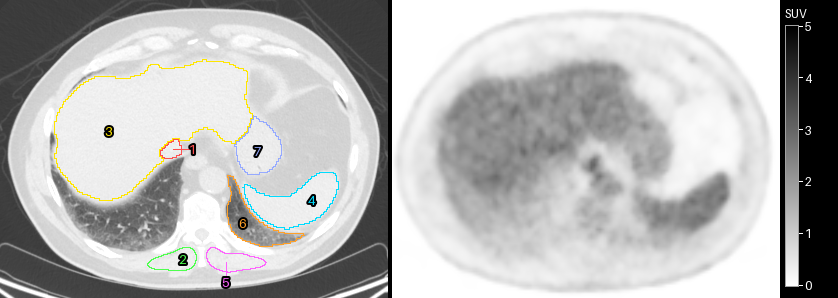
[18F]FDG PET/CT, transverse slice (lung window); CT on the left, PET in inverted gray scale on the right.
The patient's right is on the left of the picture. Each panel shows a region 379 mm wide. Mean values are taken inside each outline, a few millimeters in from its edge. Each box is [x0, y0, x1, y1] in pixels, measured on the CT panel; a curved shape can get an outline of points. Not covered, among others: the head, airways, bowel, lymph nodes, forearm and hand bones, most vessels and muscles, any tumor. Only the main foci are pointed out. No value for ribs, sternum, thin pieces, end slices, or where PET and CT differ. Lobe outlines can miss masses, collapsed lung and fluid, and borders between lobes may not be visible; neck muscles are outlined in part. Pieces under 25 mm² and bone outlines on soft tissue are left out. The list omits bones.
Level of the lung bases and upper abdomen.
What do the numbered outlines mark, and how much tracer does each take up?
1: IVC, mean SUV 2.3
2: right paraspinal muscles, mean SUV 0.5
3: liver, mean SUV 2.2
4: spleen, mean SUV 2.3
5: left paraspinal muscles, mean SUV 0.6
6: lower lobe of the left lung, mean SUV 1.2
7: stomach with its contents, mean SUV 1.7
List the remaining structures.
Lower lobe of the right lung: [51, 158, 183, 251] and [50, 135, 55, 147]; mean SUV 1.1
Aorta: [199, 167, 226, 192]; mean SUV 1.9